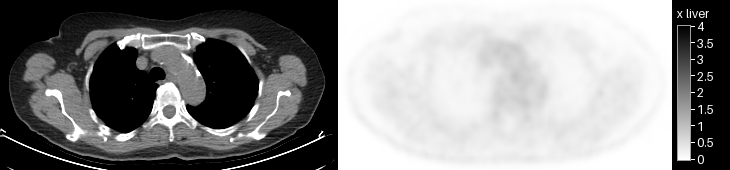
FDG PET/CT, axial view; CT on the left, PET in inverted gray scale on the right.
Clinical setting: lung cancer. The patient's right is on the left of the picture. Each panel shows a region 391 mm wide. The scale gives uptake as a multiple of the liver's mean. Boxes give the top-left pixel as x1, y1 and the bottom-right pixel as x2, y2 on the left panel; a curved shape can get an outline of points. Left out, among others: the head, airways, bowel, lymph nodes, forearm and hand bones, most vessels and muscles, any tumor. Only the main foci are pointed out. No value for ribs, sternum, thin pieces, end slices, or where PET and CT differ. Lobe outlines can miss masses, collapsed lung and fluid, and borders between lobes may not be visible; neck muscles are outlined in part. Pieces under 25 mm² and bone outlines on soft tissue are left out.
Thoracic level.
Outlined structures:
- Upper lobe of the left lung: x1=187 y1=39 x2=258 y2=128; about 0.2 x liver
- Upper lobe of the right lung: x1=90 y1=44 x2=156 y2=132; about 0.2 x liver
- Aorta: x1=164 y1=49 x2=205 y2=104; about 0.7 x liver
- Left paraspinal muscles: x1=174 y1=124 x2=197 y2=140; about 0.3 x liver
- Right paraspinal muscles: x1=142 y1=125 x2=167 y2=142; about 0.4 x liver
- Left scapula: outline 287,90 289,91 290,93 289,95 285,95 284,94 283,95 281,95 278,98 278,103 277,104 277,108 276,110 274,112 274,113 272,114 260,127 259,130 260,132 264,135 261,138 256,138 253,136 250,136 248,137 244,135 238,138 236,137 232,141 230,139 230,138 235,138 237,137 239,133 241,133 242,134 244,134 246,135 248,133 254,130 260,124 261,124 265,120 265,119 275,109 276,107 276,102 277,101 277,95 278,93 280,91 286,91
- Right scapula: outline 49,88 57,89 61,93 64,110 82,129 87,131 85,135 80,134 75,139 67,136 73,131 73,124 63,113 59,100 53,95 46,94 46,90 and x1=98 y1=131 x2=106 y2=139
- Sternum: x1=143 y1=34 x2=190 y2=49
- Vertebrae (parts of two levels): x1=157 y1=84 x2=179 y2=103 and outline 158,104 167,104 161,109 162,115 167,119 171,119 176,113 177,109 172,104 179,104 180,112 195,126 191,128 181,120 173,125 158,122 146,129 145,125 158,113 and x1=167 y1=125 x2=172 y2=140
- Right ribs: x1=86 y1=67 x2=91 y2=89 and x1=150 y1=102 x2=156 y2=116 and x1=90 y1=110 x2=96 y2=121 and x1=101 y1=126 x2=109 y2=133 and x1=117 y1=131 x2=133 y2=140
- Left ribs: x1=240 y1=47 x2=250 y2=62 and x1=259 y1=82 x2=261 y2=95 and x1=247 y1=105 x2=258 y2=120 and x1=182 y1=106 x2=197 y2=124 and x1=204 y1=127 x2=234 y2=135